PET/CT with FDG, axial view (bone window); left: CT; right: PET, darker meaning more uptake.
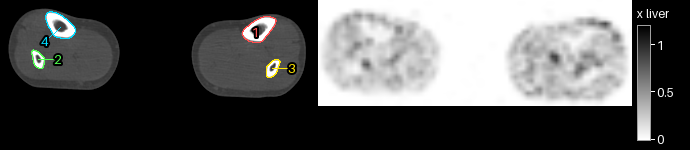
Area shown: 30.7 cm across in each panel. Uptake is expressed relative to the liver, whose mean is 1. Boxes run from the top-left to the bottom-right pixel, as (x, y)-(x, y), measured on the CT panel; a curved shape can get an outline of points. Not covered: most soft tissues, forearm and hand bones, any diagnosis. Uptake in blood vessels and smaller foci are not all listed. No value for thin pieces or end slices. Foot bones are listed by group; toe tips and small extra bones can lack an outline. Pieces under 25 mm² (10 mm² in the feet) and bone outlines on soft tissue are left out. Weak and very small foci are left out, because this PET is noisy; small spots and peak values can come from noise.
Lower legs.
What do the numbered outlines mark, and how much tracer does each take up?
1: left tibia, mean uptake 0.2 times the liver's
2: right fibula
3: left fibula
4: right tibia, mean uptake 0.2 times the liver's